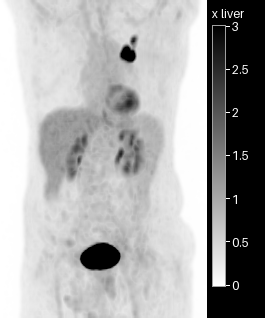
FDG PET of the trunk, maximum intensity projection, seen from 25° left of the front (left anterior oblique), from the shoulders to the upper thighs; darker means more uptake.
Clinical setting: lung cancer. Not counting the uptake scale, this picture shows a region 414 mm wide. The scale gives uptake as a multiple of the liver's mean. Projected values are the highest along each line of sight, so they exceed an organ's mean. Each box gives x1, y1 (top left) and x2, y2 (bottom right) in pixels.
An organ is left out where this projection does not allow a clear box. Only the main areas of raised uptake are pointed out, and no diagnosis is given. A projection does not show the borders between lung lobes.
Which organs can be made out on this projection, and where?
From top to bottom:
- Heart: x1=80 y1=74 x2=143 y2=118; peak uptake 2.6 times the liver's mean
- Liver: x1=38 y1=104 x2=117 y2=198; projected value about 1.1 x the liver's mean
- Spleen: x1=126 y1=114 x2=165 y2=158; projected value about 0.8 x the liver's mean
- Left kidney: x1=113 y1=119 x2=151 y2=180; peak uptake 2.6 times the liver's mean
- Right kidney: x1=59 y1=127 x2=94 y2=185; peak uptake 2.2 times the liver's mean
- Urinary bladder: x1=78 y1=242 x2=122 y2=270; peak above 3 times the liver's mean, the top of the scale
An area of increased uptake lies in the left lung field, in or next to the left upper lobe, covering x1=119 y1=35 x2=136 y2=63; peak above 3 times the liver's mean, the top of the scale.